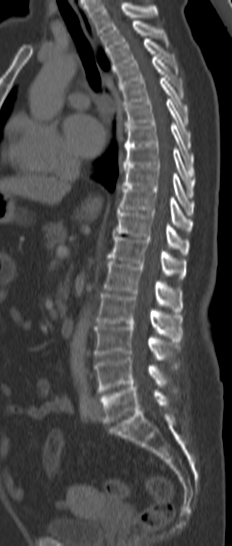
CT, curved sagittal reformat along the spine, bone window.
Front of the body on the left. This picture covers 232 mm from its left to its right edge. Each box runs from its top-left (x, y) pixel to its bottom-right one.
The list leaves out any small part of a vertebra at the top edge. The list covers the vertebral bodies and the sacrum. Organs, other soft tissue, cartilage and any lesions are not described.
The vertebral bodies shown are:
C7: (84, 0) to (102, 13) (cut by the top edge)
T1: (95, 13) to (109, 29)
T2: (101, 30) to (121, 48)
T3: (110, 47) to (130, 59)
T4: (119, 60) to (140, 80)
T5: (123, 83) to (146, 101)
T6: (126, 105) to (151, 121)
T7: (128, 126) to (155, 143)
T8: (126, 147) to (158, 164)
T9: (126, 168) to (158, 186)
T10: (122, 189) to (155, 211)
T11: (119, 213) to (151, 233)
T12: (113, 237) to (146, 262)
L1: (106, 262) to (140, 290)
L2: (97, 294) to (134, 322)
L3: (97, 327) to (132, 353)
L4: (97, 359) to (132, 389)
L5: (103, 388) to (137, 419)
Sacrum and coccyx: (108, 408) to (197, 533)